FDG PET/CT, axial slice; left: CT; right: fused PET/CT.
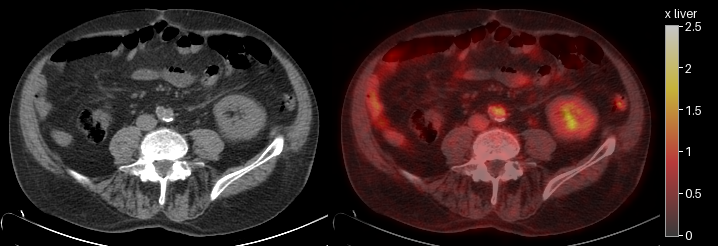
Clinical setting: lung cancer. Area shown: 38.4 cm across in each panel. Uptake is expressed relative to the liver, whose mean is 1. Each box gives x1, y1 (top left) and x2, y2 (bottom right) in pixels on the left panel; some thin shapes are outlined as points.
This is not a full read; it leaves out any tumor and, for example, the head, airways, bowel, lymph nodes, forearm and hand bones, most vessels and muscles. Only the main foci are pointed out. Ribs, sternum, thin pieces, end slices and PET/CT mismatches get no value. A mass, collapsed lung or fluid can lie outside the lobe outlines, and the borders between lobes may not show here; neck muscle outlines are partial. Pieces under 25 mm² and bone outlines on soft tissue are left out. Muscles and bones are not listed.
Level of the iliac crests.
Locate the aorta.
At x1=157 y1=107 x2=172 y2=120.
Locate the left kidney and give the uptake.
At x1=213 y1=95 x2=264 y2=138; mean uptake 1.0 times the liver's.
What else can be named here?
Inferior vena cava: x1=136 y1=115 x2=156 y2=130; mean uptake 0.8 times the liver's